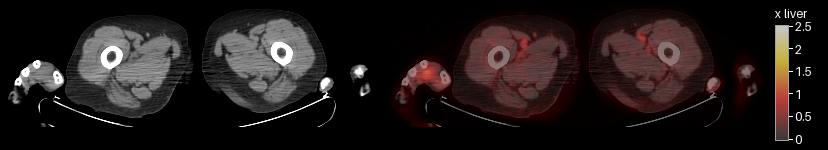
PET/CT with FDG, axial view; CT on the left, PET fused with CT on the right.
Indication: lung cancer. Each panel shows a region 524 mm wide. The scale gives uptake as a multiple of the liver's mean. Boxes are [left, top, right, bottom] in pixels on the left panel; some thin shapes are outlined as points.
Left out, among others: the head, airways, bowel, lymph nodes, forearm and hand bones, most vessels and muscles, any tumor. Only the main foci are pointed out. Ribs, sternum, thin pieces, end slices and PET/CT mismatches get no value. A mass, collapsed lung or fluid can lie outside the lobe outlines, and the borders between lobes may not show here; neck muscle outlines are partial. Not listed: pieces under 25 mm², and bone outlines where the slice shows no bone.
Level of the upper thighs, below the pelvic bones.
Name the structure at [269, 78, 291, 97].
Left gluteus maximus, mean uptake 0.2 times the liver's.
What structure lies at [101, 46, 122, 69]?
Right femur, mean uptake 0.2 times the liver's.
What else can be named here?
Left femur: [271, 42, 292, 65]; mean uptake 0.2 times the liver's
Right gluteus maximus: [113, 89, 131, 102]